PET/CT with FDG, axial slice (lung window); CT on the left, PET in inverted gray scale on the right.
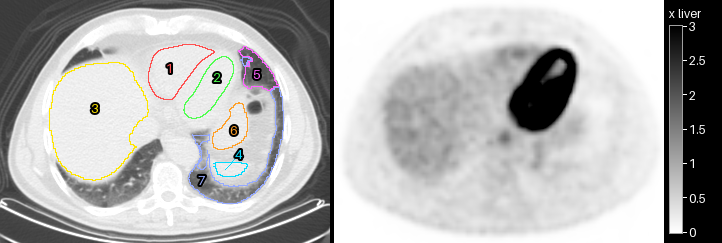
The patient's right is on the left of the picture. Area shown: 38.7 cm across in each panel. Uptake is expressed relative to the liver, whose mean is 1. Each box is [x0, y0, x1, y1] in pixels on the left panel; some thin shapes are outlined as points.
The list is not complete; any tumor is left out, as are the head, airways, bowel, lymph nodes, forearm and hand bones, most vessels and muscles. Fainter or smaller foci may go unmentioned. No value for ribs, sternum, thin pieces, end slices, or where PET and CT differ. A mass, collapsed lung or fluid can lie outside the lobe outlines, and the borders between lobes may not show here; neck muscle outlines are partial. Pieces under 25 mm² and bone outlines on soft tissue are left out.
Lower chest and upper abdomen.
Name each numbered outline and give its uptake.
1: right ventricle, about 1.0 x liver
2: left ventricle, about 2.5 x liver
3: liver, here 1.0 times the whole liver's mean
4: spleen
5: upper lobe of the left lung, about 0.3 x liver
6: stomach with its contents, about 0.8 x liver
7: lower lobe of the left lung, about 0.4 x liver
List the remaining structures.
Lower lobe of the right lung: outline 156,139 160,141 162,149 152,160 150,179 145,188 136,197 114,206 94,206 80,198 67,185 57,167 59,164 70,176 80,181 104,182 114,177 135,151; about 0.5 x liver
Middle lobe of the right lung: outline 84,48 89,50 97,48 99,52 114,48 114,52 102,53 101,57 80,62 64,71 70,59
Heart muscle: outline 218,51 228,51 237,60 238,78 235,87 224,110 215,120 203,126 191,126 176,113 174,98 197,66; above the display maximum of 3 x liver
Aorta: [167, 137, 198, 166]; about 0.7 x liver
IVC: [130, 117, 159, 145]; about 0.7 x liver
Left paraspinal muscles: [174, 209, 214, 223]; about 0.5 x liver
Right paraspinal muscles: [126, 209, 164, 223]; about 0.4 x liver
Sternum: [147, 21, 174, 34]
Vertebrae (parts of two levels): [139, 163, 196, 213] and [166, 210, 171, 224]; about 0.6 x liver
Right ribs: [80, 40, 88, 44] and [42, 84, 51, 114] and [44, 131, 51, 153] and [51, 169, 68, 195] and [138, 200, 143, 205] and [88, 207, 128, 215]
Left ribs: [276, 72, 288, 99] and [283, 118, 290, 142] and [269, 157, 282, 185] and outline 184,188 209,203 236,205 249,202 250,204 239,211 217,209 202,203 198,204 184,192